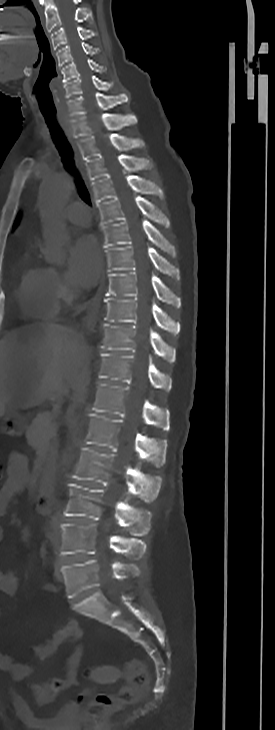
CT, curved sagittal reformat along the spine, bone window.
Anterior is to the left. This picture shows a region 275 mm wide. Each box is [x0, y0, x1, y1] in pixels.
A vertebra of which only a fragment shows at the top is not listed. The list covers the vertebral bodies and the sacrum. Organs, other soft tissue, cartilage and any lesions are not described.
The vertebral bodies shown are:
- C2: [45, 4, 60, 31] (with the dens)
- C3: [52, 29, 66, 45]
- C4: [58, 48, 71, 62]
- C5: [62, 64, 76, 79]
- C6: [66, 80, 80, 93]
- C7: [69, 100, 83, 113]
- T1: [72, 118, 91, 135]
- T2: [79, 138, 97, 157]
- T3: [87, 158, 105, 177]
- T4: [93, 178, 113, 199]
- T5: [98, 200, 122, 223]
- T6: [103, 222, 130, 245]
- T7: [106, 246, 134, 269]
- T8: [109, 274, 136, 295]
- T9: [106, 300, 136, 321]
- T10: [103, 326, 134, 349]
- T11: [100, 354, 133, 381]
- T12: [95, 384, 127, 413]
- L1: [87, 414, 121, 448]
- L2: [76, 450, 111, 483]
- L3: [66, 486, 102, 518]
- L4: [61, 524, 97, 553]
- L5: [62, 560, 97, 596]
- Sacrum and coccyx: [72, 590, 169, 713]